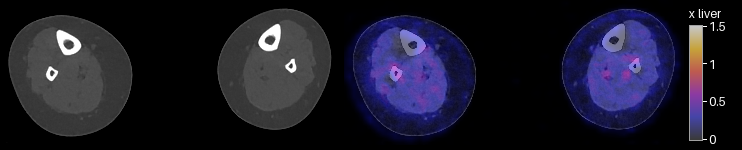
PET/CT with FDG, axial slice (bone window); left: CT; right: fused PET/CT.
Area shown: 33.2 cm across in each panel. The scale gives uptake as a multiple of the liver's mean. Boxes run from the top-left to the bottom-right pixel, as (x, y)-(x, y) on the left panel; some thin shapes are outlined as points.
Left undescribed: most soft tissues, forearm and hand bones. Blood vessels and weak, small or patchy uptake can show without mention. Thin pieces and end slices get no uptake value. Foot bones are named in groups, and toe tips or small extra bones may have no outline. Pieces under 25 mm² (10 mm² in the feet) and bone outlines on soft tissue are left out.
Lower legs.
The left fibula is at (285, 59)-(296, 73). Right fibula: (45, 66)-(58, 81). The left tibia is at (259, 23)-(282, 53), mean uptake 0.1 times the liver's. Right tibia, (56, 29)-(81, 56), mean uptake 0.2 times the liver's.